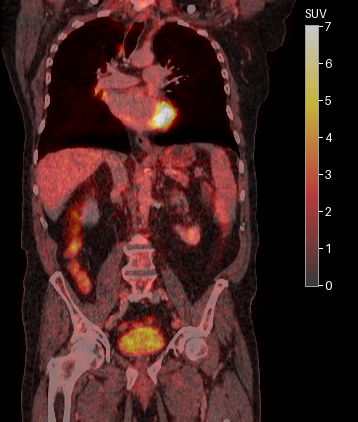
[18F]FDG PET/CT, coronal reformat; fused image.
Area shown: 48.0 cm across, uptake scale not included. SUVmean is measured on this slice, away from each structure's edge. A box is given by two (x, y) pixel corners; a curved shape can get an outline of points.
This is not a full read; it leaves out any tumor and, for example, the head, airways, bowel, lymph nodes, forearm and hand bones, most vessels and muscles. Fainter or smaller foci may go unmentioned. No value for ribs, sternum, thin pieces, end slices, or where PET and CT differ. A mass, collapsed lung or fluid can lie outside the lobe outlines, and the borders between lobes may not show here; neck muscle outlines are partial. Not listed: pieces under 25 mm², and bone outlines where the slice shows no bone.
The plane lies in the middle of the trunk.
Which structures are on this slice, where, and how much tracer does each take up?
| Structure | Location | Uptake |
|---|---|---|
| urinary bladder | (119, 328)-(163, 353) | peak SUV 5.5 in this picture |
| left kidney | (174, 225)-(199, 243) | SUVmean 2.4 |
| right kidney | (80, 199)-(97, 224) | - |
| liver | (37, 148)-(108, 220) and (121, 156)-(125, 158) | SUVmean 2.2 |
| left lower lobe | (155, 88)-(237, 153) | SUVmean 0.2 |
| right lower lobe | (37, 94)-(128, 158) | SUVmean 0.4 |
| right middle lobe | (49, 79)-(102, 104) | SUVmean 0.4 |
| left upper lobe | (154, 24)-(222, 112) | SUVmean 0.4 |
| right upper lobe | (51, 17)-(122, 82) | SUVmean 0.4 |
| pancreas | (170, 173)-(187, 187) | SUVmean 1.9 |
| spleen | (198, 144)-(236, 222) | SUVmean 1.8 |
| stomach | (159, 144)-(195, 168) | SUVmean 1.8 |
| myocardium | (161, 109)-(173, 127) | peak above SUV 7, the top of the scale |
| left atrium | (110, 88)-(160, 130) | SUVmean 2.0 |
| aorta | (138, 173)-(151, 222) and (131, 51)-(153, 67) | SUVmean 1.8 |
| left iliac artery | (157, 287)-(166, 299) | - |
| left external iliac artery | (176, 317)-(178, 322) | - |
| right iliac artery | (109, 298)-(126, 320) | - |
| left iliac vein | (150, 289)-(158, 303) | - |
| left external iliac vein | (171, 321)-(179, 327) | - |
| right iliac vein | (120, 287)-(126, 297) and (105, 319)-(111, 329) | - |
| inferior vena cava | (105, 154)-(126, 196) | SUVmean 1.4 |
| portal and splenic vein | (164, 169)-(175, 175) | - |
| pulmonary artery | (98, 71)-(138, 87) and (143, 66)-(161, 82) | SUVmean 1.5 |
| left gluteus medius | (225, 294)-(234, 327) | - |
| right gluteus medius | (39, 287)-(59, 355) | SUVmean 0.8 |
| left gluteus minimus | (214, 296)-(226, 335) | SUVmean 0.8 |
| right gluteus minimus | (55, 296)-(70, 350) | SUVmean 0.9 |
| left iliopsoas | (165, 272)-(213, 325) and (202, 347)-(217, 372) | SUVmean 0.8 |
| right iliopsoas | outline (115, 248) (118, 249) (120, 255) (120, 282) (116, 299) (100, 325) (96, 325) (77, 307) (68, 292) (68, 287) (82, 302) (93, 304) (96, 301) (101, 268) | SUVmean 0.9 |
| left ilium and acetabulum | outline (216, 279) (225, 279) (227, 286) (224, 286) (215, 298) (212, 323) (208, 333) (206, 335) (197, 333) (190, 337) (187, 346) (184, 346) (181, 352) (174, 353) (168, 350) (164, 353) (171, 339) (180, 328) (184, 326) (197, 328) (200, 325) (204, 309) (213, 295) | SUVmean 1.1 |
| left pubic bone | (147, 354)-(162, 382) | SUVmean 1.0 |
| right ilium and acetabulum | outline (56, 270) (60, 272) (65, 290) (81, 311) (81, 314) (95, 324) (107, 339) (109, 343) (109, 361) (106, 359) (106, 354) (102, 353) (92, 342) (74, 344) (74, 341) (71, 340) (74, 326) (70, 309) (49, 280) | SUVmean 1.1 |
| right pubic bone | (127, 368)-(137, 389) | SUVmean 1.3 |
| left clavicle | (187, 4)-(194, 12) | - |
| right clavicle | (90, 0)-(97, 3) | - |
| left femur | (185, 338)-(206, 361) and (223, 418)-(229, 421) | SUVmean 0.9 |
| right femur | (47, 338)-(103, 421) | SUVmean 0.8 |
| vertebrae (parts of four levels) | (131, 0)-(149, 10) and (134, 236)-(146, 243) and (127, 249)-(154, 269) and (124, 276)-(154, 295) | SUVmean 1.9 |
| right ribs | (98, 11)-(108, 16) and (72, 21)-(83, 27) and (58, 34)-(65, 38) and (51, 45)-(57, 52) and (47, 58)-(51, 67) and (46, 73)-(50, 83) and (44, 96)-(48, 108) and (38, 120)-(44, 134) and (34, 150)-(36, 162) and (33, 186)-(36, 194) and (40, 218)-(46, 226) | - |
| left ribs | (177, 21)-(187, 25) and (197, 30)-(206, 37) and (211, 41)-(217, 48) and (216, 54)-(222, 61) and (221, 69)-(227, 78) and (224, 84)-(228, 95) and (226, 105)-(231, 119) and (234, 131)-(238, 143) and (239, 161)-(242, 173) and (240, 189)-(244, 200) and (240, 223)-(243, 230) | - |
There is a focus of increased uptake in the chest, right of the midline (peak SUV 4.0 in this picture), at (101, 92)-(106, 98). A focus of increased uptake lies in the chest, right of the midline, next to the right middle lobe, at (95, 88)-(99, 93); peak SUV 3.8 in this picture. There is a focus of increased uptake in the chest, right of the midline, next to the right upper lobe (peak SUV 3.5 in this picture), at (120, 45)-(121, 52).
Further areas of uptake in the abdomen or pelvis: (71, 244)-(76, 248); peak SUV 4.5 in this picture.